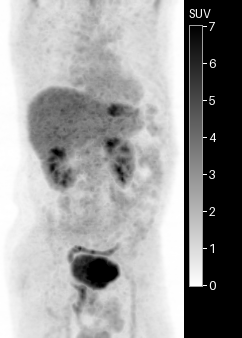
FDG PET maximum intensity projection (MIP), right anterior oblique view, rotated 35°, from the shoulders to the upper thighs; darker means more uptake.
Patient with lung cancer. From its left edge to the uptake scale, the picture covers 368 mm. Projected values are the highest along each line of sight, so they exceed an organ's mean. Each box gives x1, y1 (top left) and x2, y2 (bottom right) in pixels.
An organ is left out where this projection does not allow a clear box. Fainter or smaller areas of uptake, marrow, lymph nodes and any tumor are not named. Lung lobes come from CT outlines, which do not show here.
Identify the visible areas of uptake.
Organs that stand out:
- Liver: x1=26 y1=87 x2=140 y2=176; projected value about SUV 3.7
- Left kidney: x1=98 y1=127 x2=139 y2=191; peak above SUV 7, the top of the scale
- Right kidney: x1=39 y1=142 x2=80 y2=195; peak above SUV 7, the top of the scale
- Urinary bladder: x1=70 y1=254 x2=120 y2=290; peak above SUV 7, the top of the scale